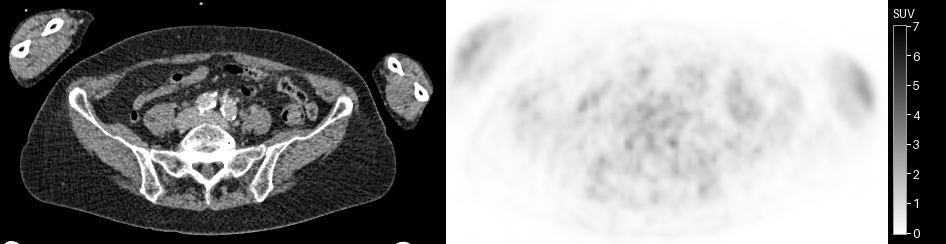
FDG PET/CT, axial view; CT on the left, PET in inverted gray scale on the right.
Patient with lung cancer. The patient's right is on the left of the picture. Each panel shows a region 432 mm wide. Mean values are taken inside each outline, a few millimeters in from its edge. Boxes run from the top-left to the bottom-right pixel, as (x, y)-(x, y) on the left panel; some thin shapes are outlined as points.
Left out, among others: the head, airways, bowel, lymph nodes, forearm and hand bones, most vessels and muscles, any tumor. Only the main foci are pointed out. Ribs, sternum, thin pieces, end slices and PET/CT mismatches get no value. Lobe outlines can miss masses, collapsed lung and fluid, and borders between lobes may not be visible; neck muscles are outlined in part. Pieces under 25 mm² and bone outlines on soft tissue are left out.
The slice passes through the pelvis.
Left common iliac artery, (220, 99)-(236, 120), SUVmean 1.5. Right common iliac artery (195, 93)-(214, 112): SUVmean 1.4. Left common iliac vein at (195, 112)-(230, 129). Right common iliac vein (174, 109)-(196, 131): SUVmean 1.6. The left deep back muscles are at (214, 184)-(248, 208), SUVmean 0.7. The right deep back muscles are at (165, 184)-(202, 208), SUVmean 0.7. Left gluteus maximus: (278, 183)-(293, 191). The right gluteus maximus is at (115, 179)-(136, 192). Left gluteus medius outline (340, 118) (344, 118) (345, 131) (338, 145) (287, 180) (277, 180) (277, 167) (286, 150) (314, 138): SUVmean 0.8. Right gluteus medius, outline (71, 112) (84, 118) (101, 135) (124, 147) (139, 167) (139, 180) (135, 182) (121, 174) (86, 148) (72, 129), SUVmean 0.6. Left psoas, (243, 109)-(270, 132), SUVmean 1.0. Left iliacus at (268, 127)-(308, 143). Right psoas, (145, 104)-(174, 134), SUVmean 0.9. Right iliacus: (103, 124)-(145, 145). Left ilium, outline (343, 95) (350, 96) (350, 112) (316, 134) (289, 143) (274, 161) (270, 191) (261, 202) (257, 202) (251, 184) (265, 160) (268, 147) (318, 129), SUVmean 1.1. Right ilium outline (74, 87) (84, 90) (88, 108) (98, 123) (147, 150) (162, 189) (154, 202) (146, 199) (140, 191) (142, 169) (134, 152) (117, 138) (101, 131) (71, 105) (69, 93): SUVmean 1.1. Sacrum outline (262, 144) (264, 154) (255, 158) (241, 175) (229, 174) (220, 178) (211, 186) (207, 199) (205, 184) (195, 180) (190, 172) (177, 177) (149, 157) (152, 149) (179, 152) (191, 147) (208, 152) (222, 147) (231, 146) (237, 150): SUVmean 1.2. The vertebra is at (182, 124)-(234, 148), SUVmean 1.6.